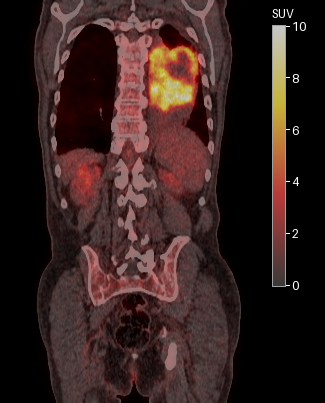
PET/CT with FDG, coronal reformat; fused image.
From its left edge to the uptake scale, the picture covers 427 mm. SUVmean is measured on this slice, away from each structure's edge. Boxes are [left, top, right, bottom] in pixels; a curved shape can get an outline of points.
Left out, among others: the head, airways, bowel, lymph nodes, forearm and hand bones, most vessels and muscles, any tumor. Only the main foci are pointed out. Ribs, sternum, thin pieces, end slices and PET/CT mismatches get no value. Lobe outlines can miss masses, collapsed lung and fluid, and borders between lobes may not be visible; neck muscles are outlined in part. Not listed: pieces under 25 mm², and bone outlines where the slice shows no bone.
The plane lies in the back part of the trunk.
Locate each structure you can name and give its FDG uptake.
Outlined structures:
Left kidney: [159, 171, 182, 192]
Right kidney: [69, 167, 99, 201]; SUVmean 2.7, above the liver
Liver: [60, 150, 102, 185]; SUVmean 1.7
Left lower lobe: [181, 105, 207, 145] and [153, 114, 167, 125]; SUVmean 0.9, below the liver
Right lower lobe: [55, 41, 115, 153]; SUVmean 0.7, below the liver
Left upper lobe: [159, 24, 190, 42] and [194, 88, 203, 108]; SUVmean 1.0, below the liver
Right upper lobe: [69, 24, 113, 57]; SUVmean 0.6, well below the liver
Spleen: [154, 131, 206, 190]; SUVmean 1.7, similar to the liver
Left deep back muscles: [137, 189, 163, 239] and [136, 4, 154, 20]; SUVmean 0.8
Right deep back muscles: [90, 186, 124, 260] and [110, 2, 129, 20]; SUVmean 0.7
Left gluteus maximus: [192, 276, 224, 402]; SUVmean 0.5
Right gluteus maximus: [51, 268, 102, 402]; SUVmean 0.5
Left gluteus medius: [177, 244, 201, 305]; SUVmean 0.6
Right gluteus medius: [78, 251, 86, 275]
Left ilium: [161, 236, 188, 301]; SUVmean 1.6
Left ischium: [164, 341, 176, 368]; SUVmean 1.3
Left hip bone: [160, 328, 165, 336]
Right ilium: [81, 246, 104, 305]; SUVmean 1.7
Sacrum: [102, 259, 160, 301]; SUVmean 1.6
Left scapula: outline 181,0 184,0 189,7 196,11 203,9 208,0 212,0 212,5 204,17 204,23 212,49 213,83 210,80 211,52 202,21 198,16 192,14; SUVmean 1.0
Right scapula: outline 81,0 77,14 64,24 64,33 58,45 58,66 54,70 56,49 63,28 61,22 51,12 51,6 55,2 62,13 69,13 79,5; SUVmean 0.8
Vertebrae (parts of 15 levels): [130, 4, 134, 10] and [128, 13, 138, 21] and [114, 21, 132, 31] and [135, 21, 149, 31] and [121, 37, 144, 55] and [121, 56, 144, 70] and [119, 71, 143, 85] and [117, 86, 145, 102] and [115, 101, 141, 119] and [113, 118, 143, 138] and [130, 137, 141, 151] and [115, 139, 124, 153] and [112, 159, 127, 186] and [133, 159, 143, 186] and [137, 174, 154, 188] and [114, 176, 119, 186] and [120, 186, 140, 205] and [141, 193, 145, 205] and [117, 197, 121, 205] and [125, 206, 134, 228] and [120, 217, 122, 224] and [118, 219, 119, 224] and [128, 225, 136, 241] and [141, 234, 147, 243] and [126, 246, 149, 260]; SUVmean 1.9
Right ribs: [93, 19, 113, 29] and [67, 26, 82, 42] and [115, 34, 121, 44] and [62, 51, 68, 63] and [58, 71, 63, 81] and [54, 92, 59, 104] and [51, 114, 55, 126] and [51, 137, 55, 151] and [111, 141, 115, 153] and [55, 165, 60, 175] and [61, 199, 66, 207]
Left ribs: [152, 19, 161, 29] and [187, 28, 196, 42] and [146, 36, 151, 44] and [198, 54, 204, 66] and [202, 75, 207, 85] and [204, 96, 210, 108] and [208, 118, 211, 130] and [208, 142, 212, 153] and [206, 169, 209, 181] and [199, 197, 204, 203]
On PET there is increased uptake at [79, 171, 82, 173] and [86, 180, 88, 183], in or next to the right kidney (highest among them: peak SUV 4.4 in this picture).
Increased uptake in the chest, left of the midline covers [146, 43, 199, 111] (peak SUV 9.8 in this picture).